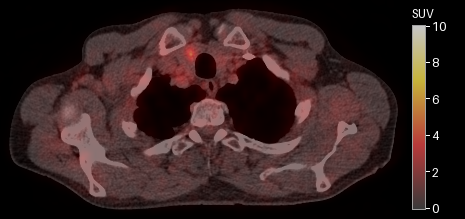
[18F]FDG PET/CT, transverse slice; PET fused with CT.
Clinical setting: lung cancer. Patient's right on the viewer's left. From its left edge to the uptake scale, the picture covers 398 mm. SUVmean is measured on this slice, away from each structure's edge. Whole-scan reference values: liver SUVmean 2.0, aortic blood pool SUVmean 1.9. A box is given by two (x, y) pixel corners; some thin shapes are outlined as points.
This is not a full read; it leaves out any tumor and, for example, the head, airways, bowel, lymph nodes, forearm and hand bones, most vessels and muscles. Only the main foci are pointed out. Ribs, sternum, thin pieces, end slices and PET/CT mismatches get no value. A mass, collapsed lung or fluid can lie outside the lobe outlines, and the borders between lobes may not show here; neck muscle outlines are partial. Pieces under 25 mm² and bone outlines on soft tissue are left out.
Level of the thoracic inlet.
The left upper lobe is at (218, 59)-(293, 141), SUVmean about 0.4, well below the liver. Right upper lobe (135, 77)-(203, 138): SUVmean about 0.4, well below the liver. Left thyroid lobe: (203, 45)-(228, 76). Right thyroid lobe: (180, 45)-(202, 74). The left deep back muscles are at (215, 147)-(245, 175), SUVmean about 0.8. The right deep back muscles are at (172, 147)-(205, 176), SUVmean about 0.7. The left clavicle is at (224, 27)-(249, 49), SUVmean about 1.2. Right clavicle, (156, 28)-(184, 55), SUVmean about 1.3. Right humerus at (61, 102)-(80, 122). Left scapula outline (341, 121) (353, 124) (356, 131) (345, 135) (326, 159) (323, 166) (329, 182) (326, 189) (317, 189) (316, 176) (311, 169) (289, 168) (261, 176) (264, 170) (276, 165) (317, 163) (332, 149): SUVmean about 1.0. Right scapula outline (80, 114) (89, 117) (94, 136) (106, 148) (105, 157) (126, 165) (117, 167) (98, 163) (92, 168) (94, 179) (104, 190) (102, 196) (90, 192) (78, 148) (61, 137) (64, 125): SUVmean about 1.0. The sternum is at (219, 25)-(224, 32). Vertebrae (parts of two levels) (191, 99)-(223, 126) and (215, 130)-(225, 138) and (189, 131)-(199, 139) and (223, 137)-(243, 150) and (172, 140)-(191, 153): SUVmean about 1.2. The right ribs are at (131, 70)-(151, 96) and (123, 122)-(136, 136) and (146, 133)-(185, 153). Left ribs: (263, 56)-(288, 79) and (295, 100)-(310, 123) and (233, 133)-(299, 153).
Focal uptake in the right thyroid lobe, at (186, 47)-(195, 60): peak SUV 4.5 in this picture.